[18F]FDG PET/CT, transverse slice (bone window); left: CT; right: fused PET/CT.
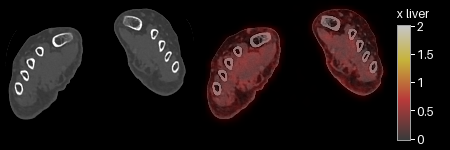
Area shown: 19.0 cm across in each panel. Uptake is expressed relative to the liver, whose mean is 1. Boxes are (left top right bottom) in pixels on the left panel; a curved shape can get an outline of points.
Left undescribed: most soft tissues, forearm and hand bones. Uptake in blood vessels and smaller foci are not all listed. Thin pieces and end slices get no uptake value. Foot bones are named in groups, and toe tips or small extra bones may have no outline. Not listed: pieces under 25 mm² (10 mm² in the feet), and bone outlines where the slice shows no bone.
The slice passes through the ankles or feet.
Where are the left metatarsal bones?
Outline 152,28 156,28 160,39 164,40 165,48 171,52 171,59 179,63 177,73 172,71 171,63 166,62 165,55 161,53 158,43 152,39 and (125 15 142 30).
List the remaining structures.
Right metatarsal bones: outline 39,46 44,48 44,53 36,58 27,82 24,83 22,94 17,96 14,86 20,79 20,71 25,68 26,60 and (51 32 71 47); mean uptake 0.1 times the liver's